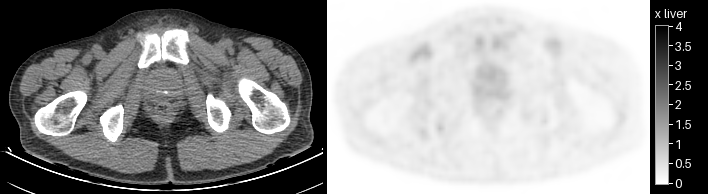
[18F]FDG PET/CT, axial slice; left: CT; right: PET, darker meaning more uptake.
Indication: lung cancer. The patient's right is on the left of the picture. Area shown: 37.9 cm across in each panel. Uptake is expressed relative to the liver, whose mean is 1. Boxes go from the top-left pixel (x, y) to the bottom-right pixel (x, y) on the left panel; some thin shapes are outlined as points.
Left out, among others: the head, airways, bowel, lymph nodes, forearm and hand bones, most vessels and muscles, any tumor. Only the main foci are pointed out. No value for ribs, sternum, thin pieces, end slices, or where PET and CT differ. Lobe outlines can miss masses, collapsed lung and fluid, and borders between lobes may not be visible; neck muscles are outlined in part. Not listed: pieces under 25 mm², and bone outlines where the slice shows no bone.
Pelvic level.
| Structure | Location | Uptake |
|---|---|---|
| left femoral artery | (225, 39) to (232, 48) | - |
| left femoral vein | (217, 41) to (224, 49) | - |
| left gluteus maximus | (179, 131) to (274, 170) | about 0.2 x liver |
| right gluteus maximus | (52, 136) to (154, 171) | about 0.3 x liver |
| left iliopsoas muscle | (238, 48) to (267, 81) | about 0.3 x liver |
| right iliopsoas muscle | (63, 66) to (85, 87) | about 0.3 x liver |
| left pubis | (162, 29) to (187, 63) | about 0.7 x liver |
| left ischium | (206, 94) to (230, 132) | about 0.3 x liver |
| right ischium | (100, 105) to (122, 141) | about 0.5 x liver |
| right pubis | (138, 33) to (159, 67) | about 0.7 x liver |
| left femur | (238, 77) to (289, 133) | about 0.1 x liver |
| right femur | (35, 90) to (87, 136) | about 0.2 x liver |